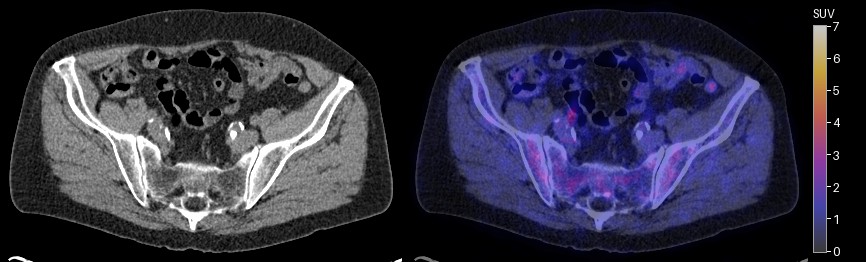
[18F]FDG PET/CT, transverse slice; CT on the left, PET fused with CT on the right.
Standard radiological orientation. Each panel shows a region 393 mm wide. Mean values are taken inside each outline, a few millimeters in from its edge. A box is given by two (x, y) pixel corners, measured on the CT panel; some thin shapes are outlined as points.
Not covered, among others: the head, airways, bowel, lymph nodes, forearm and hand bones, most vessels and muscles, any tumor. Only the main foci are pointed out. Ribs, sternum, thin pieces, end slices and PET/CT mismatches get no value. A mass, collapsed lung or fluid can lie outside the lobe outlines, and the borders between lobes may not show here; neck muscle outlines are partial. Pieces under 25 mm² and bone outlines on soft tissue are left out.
The slice passes through the pelvis.
| Structure | Location | Uptake |
|---|---|---|
| left iliac artery | (250, 115)-(257, 125) | - |
| right iliac artery | (147, 110)-(157, 122) | - |
| left iliac vein | (236, 129)-(258, 145) | SUVmean 1.3 |
| right iliac vein | (147, 121)-(160, 134) | - |
| left deep back muscles | (204, 217)-(228, 231) | SUVmean 0.7 |
| right deep back muscles | (155, 206)-(186, 228) | SUVmean 0.7 |
| left gluteus maximus | (242, 187)-(351, 229) | SUVmean 0.8 |
| right gluteus maximus | (53, 163)-(148, 223) | SUVmean 0.8 |
| left gluteus medius | (276, 106)-(365, 186) | SUVmean 1.0 |
| right gluteus medius | (41, 96)-(117, 175) | SUVmean 0.9 |
| left gluteus minimus | outline (349, 93) (352, 108) (334, 139) (323, 148) (296, 154) (326, 132) (336, 106) | SUVmean 0.8 |
| right gluteus minimus | outline (56, 78) (63, 84) (69, 105) (104, 142) (82, 131) (65, 117) (55, 88) | SUVmean 1.0 |
| left iliopsoas | outline (332, 84) (332, 91) (311, 122) (297, 134) (272, 142) (259, 128) (256, 121) (264, 110) (277, 109) (285, 115) | SUVmean 0.9 |
| right iliopsoas | (81, 80)-(146, 132) | SUVmean 0.9 |
| left ilium | outline (341, 76) (351, 81) (352, 86) (335, 106) (325, 132) (314, 142) (290, 154) (271, 185) (246, 208) (250, 173) (259, 150) (267, 144) (288, 140) (305, 129) | SUVmean 1.6 |
| right ilium | outline (67, 56) (74, 56) (75, 74) (89, 109) (102, 123) (137, 138) (135, 148) (143, 180) (141, 185) (146, 192) (145, 205) (136, 199) (125, 180) (109, 138) (85, 123) (70, 105) (64, 80) (53, 68) (53, 64) | SUVmean 1.7 |
| sacrum | (138, 140)-(257, 228) | SUVmean 1.6 |